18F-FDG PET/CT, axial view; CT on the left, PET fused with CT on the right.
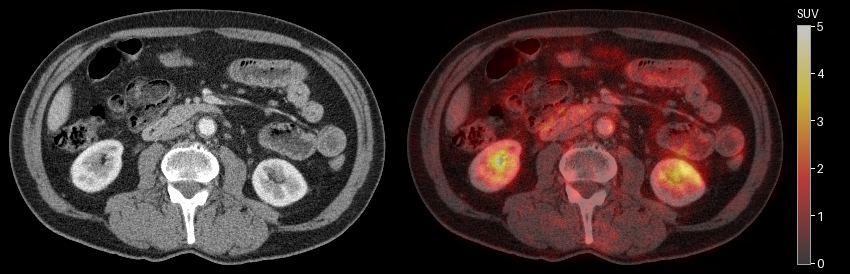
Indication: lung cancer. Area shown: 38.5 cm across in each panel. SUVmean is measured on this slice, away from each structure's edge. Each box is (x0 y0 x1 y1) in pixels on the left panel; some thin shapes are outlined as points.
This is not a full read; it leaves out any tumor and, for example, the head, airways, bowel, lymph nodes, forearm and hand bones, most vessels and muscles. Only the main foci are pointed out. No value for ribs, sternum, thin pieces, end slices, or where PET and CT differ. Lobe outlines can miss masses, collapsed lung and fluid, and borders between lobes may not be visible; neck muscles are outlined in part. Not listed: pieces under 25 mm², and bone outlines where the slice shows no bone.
The slice passes through the abdomen.
Structures:
- Left kidney: (252 159 306 206); SUVmean about 2.0
- Right kidney: (72 139 122 190); SUVmean about 2.2
- Liver: (47 85 71 130)
- Aorta: (198 117 215 135); SUVmean about 1.5
- Inferior vena cava: (164 127 183 138)
- Left deep back muscles: (196 202 263 250); SUVmean about 0.6
- Right deep back muscles: (112 202 182 246); SUVmean about 0.5
- Left psoas: (220 148 245 192); SUVmean about 0.6
- Right psoas: (138 145 160 189); SUVmean about 0.6
- Vertebra: (161 144 219 181) and outline 169,188 182,194 187,201 196,194 206,194 203,204 198,204 192,213 192,243 187,240 183,207 177,201 172,201; SUVmean about 0.7
On PET there is increased uptake at (98 156 104 166), in or next to the right kidney (peak SUV 4.5 in this picture).